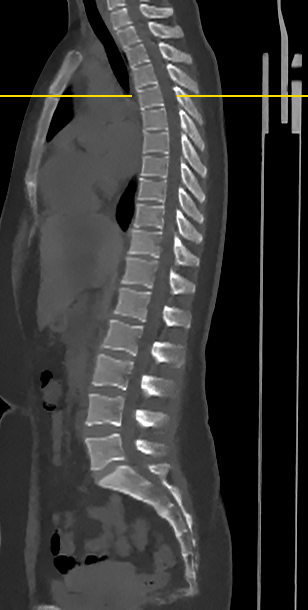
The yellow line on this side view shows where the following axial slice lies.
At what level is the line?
Level: T5.
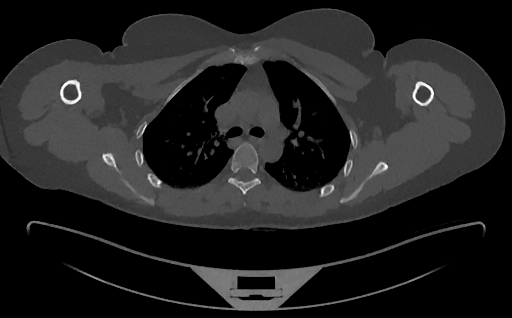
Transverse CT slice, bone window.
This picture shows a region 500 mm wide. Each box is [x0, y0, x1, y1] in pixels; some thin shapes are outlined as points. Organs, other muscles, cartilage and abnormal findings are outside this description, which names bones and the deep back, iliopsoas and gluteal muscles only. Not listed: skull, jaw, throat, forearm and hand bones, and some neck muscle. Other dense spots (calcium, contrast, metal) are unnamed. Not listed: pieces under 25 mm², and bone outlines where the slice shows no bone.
The T5 vertebra is at [230, 144, 257, 173] and [229, 178, 260, 194]. The left 2nd rib is at [304, 72, 336, 103]. Left 3rd rib at [349, 130, 356, 148]. Left 4th rib: [343, 159, 351, 175]. Left 5th rib at [320, 184, 333, 197]. Right 2nd rib at [164, 76, 193, 103]. The right 3rd rib is at [137, 122, 146, 138]. Right 4th rib at [135, 150, 142, 166]. Right 5th rib: [147, 173, 160, 188]. Sternum at [232, 48, 257, 63]. Left humerus at [413, 81, 433, 105]. Right humerus: [60, 80, 80, 103]. The left scapula is at outline 379,163 386,164 387,170 383,174 368,180 354,199 342,202 342,198 350,197 355,193 361,184 373,173. Right scapula: outline 104,154 112,155 123,179 138,194 152,200 152,203 146,202 133,193 123,182 120,175 111,166 104,163. Left deep back muscles: [249, 187, 280, 206]. Right deep back muscles at [209, 186, 240, 206].